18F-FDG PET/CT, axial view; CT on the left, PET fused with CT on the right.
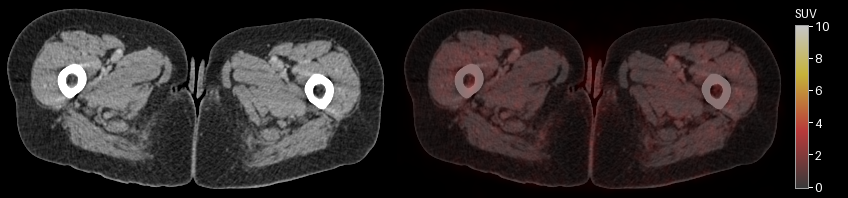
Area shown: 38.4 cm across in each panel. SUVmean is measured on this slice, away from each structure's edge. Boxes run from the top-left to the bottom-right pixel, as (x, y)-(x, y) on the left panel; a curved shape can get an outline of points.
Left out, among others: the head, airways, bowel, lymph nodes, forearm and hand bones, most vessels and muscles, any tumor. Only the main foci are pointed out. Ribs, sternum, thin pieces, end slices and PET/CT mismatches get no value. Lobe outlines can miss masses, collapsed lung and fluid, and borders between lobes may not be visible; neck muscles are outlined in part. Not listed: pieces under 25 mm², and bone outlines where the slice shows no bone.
Level of the upper thighs, below the pelvic bones.
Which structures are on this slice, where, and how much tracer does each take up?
Anatomy and uptake:
- Left gluteus maximus: (256, 119)-(329, 163); SUVmean 0.7
- Right gluteus maximus: (64, 114)-(137, 158); SUVmean 0.6
- Left femur: (305, 74)-(333, 108); SUVmean 0.8
- Right femur: (58, 64)-(86, 97); SUVmean 0.9